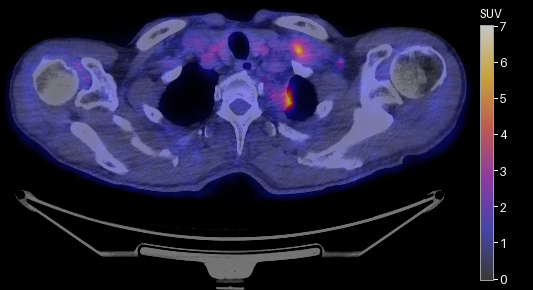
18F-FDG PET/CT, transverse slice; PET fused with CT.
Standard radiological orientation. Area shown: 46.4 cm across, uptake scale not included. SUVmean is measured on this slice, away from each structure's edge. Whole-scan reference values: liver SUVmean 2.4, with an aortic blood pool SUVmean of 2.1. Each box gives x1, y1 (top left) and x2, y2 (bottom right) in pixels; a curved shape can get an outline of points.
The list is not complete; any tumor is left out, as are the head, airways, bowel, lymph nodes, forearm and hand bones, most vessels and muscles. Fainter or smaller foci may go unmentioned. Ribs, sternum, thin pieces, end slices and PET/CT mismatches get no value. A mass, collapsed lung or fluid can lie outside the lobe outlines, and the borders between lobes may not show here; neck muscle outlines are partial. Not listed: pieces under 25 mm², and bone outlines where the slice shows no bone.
Level of the thoracic inlet.
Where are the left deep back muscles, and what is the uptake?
At x1=246 y1=123 x2=273 y2=157; SUVmean about 0.9.
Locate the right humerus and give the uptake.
At x1=32 y1=57 x2=78 y2=105; SUVmean about 0.3.
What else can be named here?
Right upper lobe: x1=160 y1=65 x2=216 y2=124; SUVmean about 0.2, well below the liver
Left ribs: x1=293 y1=64 x2=311 y2=77 and x1=259 y1=85 x2=262 y2=93 and x1=314 y1=102 x2=330 y2=118 and x1=279 y1=125 x2=307 y2=139
Right ribs: x1=162 y1=68 x2=181 y2=83 and x1=214 y1=88 x2=220 y2=99 and x1=145 y1=107 x2=162 y2=122
Right scapula: x1=74 y1=57 x2=117 y2=111 and outline 72,122 89,125 127,171 117,172 102,165 93,151 71,132 69,126 and outline 114,118 127,121 141,141 153,150 167,148 171,156 155,156 142,152 132,143 133,132 121,128; SUVmean about 0.9
Left clavicle: x1=278 y1=16 x2=327 y2=39; SUVmean about 0.6
Left humerus: x1=390 y1=46 x2=445 y2=98; SUVmean about 0.3
Right clavicle: x1=137 y1=20 x2=184 y2=51; SUVmean about 0.5
Vertebrae (parts of three levels): x1=220 y1=73 x2=252 y2=87 and outline 252,87 261,113 248,124 238,155 234,127 216,113 222,104 223,93 and x1=267 y1=124 x2=273 y2=133; SUVmean about 1.2
Left thyroid lobe: x1=240 y1=30 x2=264 y2=56; SUVmean about 1.7, below the liver
Left upper lobe: x1=286 y1=76 x2=316 y2=120
Right thyroid lobe: x1=215 y1=29 x2=234 y2=61
Right deep back muscles: x1=205 y1=121 x2=233 y2=156; SUVmean about 0.9
Left scapula: outline 384,45 390,47 390,54 378,64 376,76 380,80 389,79 401,99 386,106 393,118 390,126 351,150 351,154 361,158 361,163 355,167 300,161 308,152 325,150 349,130 353,111 361,106 362,67 369,52; SUVmean about 0.9
There is a focus of increased uptake in the chest, left of the midline, next to the left upper lobe (peak SUV 5.8 in this picture), at x1=283 y1=89 x2=292 y2=109. There is a focus of increased uptake in the lower neck or upper chest, left of the midline (peak SUV 5.6 in this picture), at x1=292 y1=43 x2=304 y2=56.